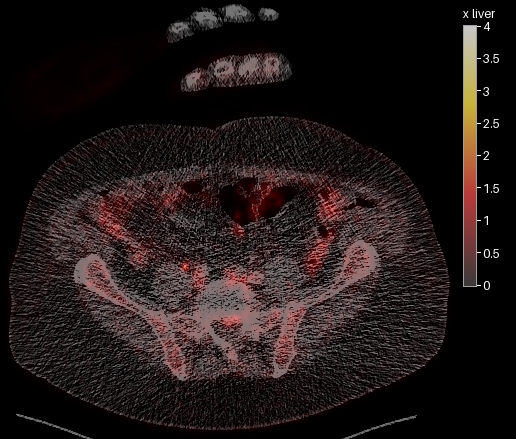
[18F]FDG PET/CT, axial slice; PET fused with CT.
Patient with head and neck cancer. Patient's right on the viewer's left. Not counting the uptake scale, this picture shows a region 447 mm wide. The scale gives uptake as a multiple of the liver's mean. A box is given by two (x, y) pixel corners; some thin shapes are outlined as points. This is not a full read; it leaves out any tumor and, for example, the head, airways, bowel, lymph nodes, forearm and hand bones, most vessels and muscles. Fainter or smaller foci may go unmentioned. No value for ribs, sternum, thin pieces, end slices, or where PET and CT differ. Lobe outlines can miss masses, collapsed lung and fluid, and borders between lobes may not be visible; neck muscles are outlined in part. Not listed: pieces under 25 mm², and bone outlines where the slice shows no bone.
The slice passes through the pelvis.
Left iliac artery: (247, 270)-(263, 283). Right iliac artery: (195, 264)-(208, 276). Left iliac vein, (224, 264)-(248, 282), mean uptake 0.6 times the liver's. The right iliac vein is at (192, 275)-(205, 286). Left deep back muscles (238, 346)-(268, 376): mean uptake 0.2 times the liver's. The right deep back muscles are at (189, 344)-(225, 377), mean uptake 0.1 times the liver's. Left gluteus maximus at (304, 347)-(323, 356). Right gluteus maximus: (147, 360)-(155, 363). Left gluteus medius, (298, 280)-(371, 345), mean uptake 0.2 times the liver's. The right gluteus medius is at (84, 293)-(160, 354), mean uptake 0.2 times the liver's. The left iliopsoas is at (264, 252)-(345, 299), mean uptake 0.1 times the liver's. Right psoas, (152, 264)-(189, 302), mean uptake 0.2 times the liver's. Right iliacus at outline (116, 281) (120, 281) (136, 292) (151, 298) (158, 306) (147, 306) (136, 302) (119, 288). Left ilium outline (356, 238) (374, 247) (376, 269) (364, 279) (305, 310) (293, 338) (296, 353) (288, 369) (273, 377) (273, 352) (286, 306) (293, 301) (298, 303) (305, 298) (316, 298) (332, 286) (343, 268) (347, 248): mean uptake 0.5 times the liver's. Right ilium outline (90, 253) (97, 254) (104, 261) (110, 277) (128, 297) (164, 313) (185, 360) (186, 377) (183, 380) (165, 362) (163, 347) (144, 318) (75, 280) (73, 272) (77, 262): mean uptake 0.5 times the liver's. Sacrum (167, 302)-(284, 359): mean uptake 0.4 times the liver's. Vertebra: (204, 280)-(251, 297).